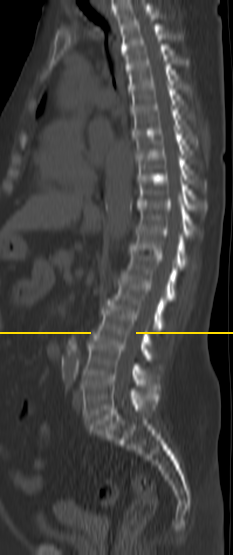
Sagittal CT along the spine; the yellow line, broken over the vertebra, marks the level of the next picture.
The slice is at L3.
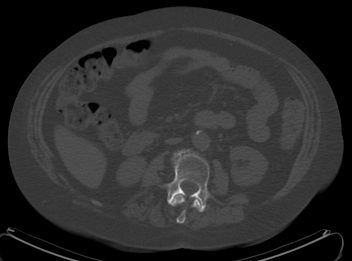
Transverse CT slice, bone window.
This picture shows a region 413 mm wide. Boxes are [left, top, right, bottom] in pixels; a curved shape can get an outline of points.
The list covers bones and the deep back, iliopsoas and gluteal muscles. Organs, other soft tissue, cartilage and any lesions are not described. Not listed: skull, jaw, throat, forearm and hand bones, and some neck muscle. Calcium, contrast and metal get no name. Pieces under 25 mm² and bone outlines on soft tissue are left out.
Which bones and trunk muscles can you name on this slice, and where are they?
[{"structure": "part of L2", "location": "[172, 195, 183, 205] and [177, 211, 184, 223] and [193, 199, 199, 208]"}, {"structure": "L3 vertebra", "location": "[162, 154, 211, 210]"}, {"structure": "left deep back muscles", "location": "[189, 205, 240, 229]"}, {"structure": "right deep back muscles", "location": "[128, 197, 174, 225]"}, {"structure": "left psoas", "location": "[213, 162, 227, 194]"}, {"structure": "right psoas", "location": "[142, 155, 163, 185]"}]